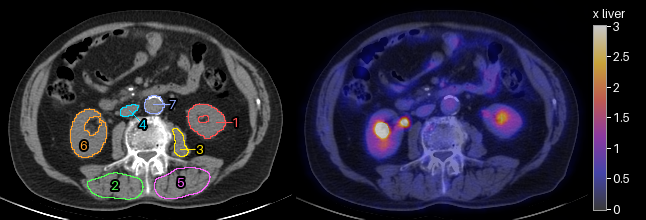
[18F]FDG PET/CT, axial slice; left: CT; right: fused PET/CT.
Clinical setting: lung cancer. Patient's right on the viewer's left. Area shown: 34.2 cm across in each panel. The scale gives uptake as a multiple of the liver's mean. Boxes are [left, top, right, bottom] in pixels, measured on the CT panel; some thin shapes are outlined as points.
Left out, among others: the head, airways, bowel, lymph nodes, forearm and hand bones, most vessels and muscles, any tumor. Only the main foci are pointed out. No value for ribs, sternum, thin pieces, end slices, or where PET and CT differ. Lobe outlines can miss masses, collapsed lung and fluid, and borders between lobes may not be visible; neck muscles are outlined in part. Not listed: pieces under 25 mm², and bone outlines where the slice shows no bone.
The slice passes through the abdomen.
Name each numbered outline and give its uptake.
1: left kidney
2: right deep back muscles, mean uptake 0.3 times the liver's
3: left psoas, mean uptake 0.4 times the liver's
4: inferior vena cava
5: left deep back muscles, mean uptake 0.3 times the liver's
6: right kidney, mean uptake 1.4 times the liver's
7: aorta, mean uptake 0.8 times the liver's
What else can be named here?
Pancreas: [121, 90, 128, 98]
Right psoas: [112, 125, 122, 156]
Vertebrae (parts of two levels): [105, 119, 172, 172] and [136, 163, 142, 173] and [151, 163, 160, 174]; mean uptake 0.5 times the liver's
On PET there is increased uptake at [202, 113, 209, 122], in or next to the left kidney (peak uptake 2.7 times the liver's mean). On PET there is increased uptake at [78, 122, 93, 139] and [104, 118, 112, 126], in or next to the right kidney (brightest of these: peak over 3 x liver, where the scale ends).